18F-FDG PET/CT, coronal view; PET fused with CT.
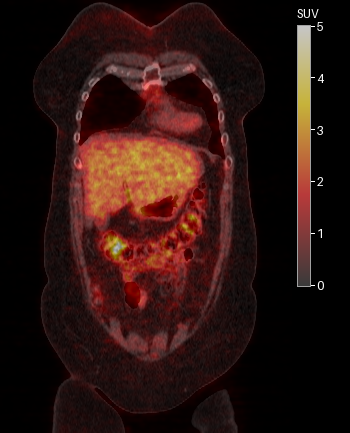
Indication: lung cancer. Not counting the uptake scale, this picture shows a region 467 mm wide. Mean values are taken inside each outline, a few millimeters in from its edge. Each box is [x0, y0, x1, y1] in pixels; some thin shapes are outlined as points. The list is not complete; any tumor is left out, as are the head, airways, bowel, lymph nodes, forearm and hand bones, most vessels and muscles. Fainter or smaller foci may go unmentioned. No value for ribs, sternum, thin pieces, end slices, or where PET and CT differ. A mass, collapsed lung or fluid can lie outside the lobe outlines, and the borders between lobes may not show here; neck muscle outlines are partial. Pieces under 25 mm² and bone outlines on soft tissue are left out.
The plane lies in the front part of the trunk.
Outlined structures:
Gallbladder: [94, 208, 109, 230]; SUVmean about 1.7
Liver: [80, 135, 204, 228]; SUVmean about 2.4
Right middle lobe: [80, 92, 142, 143]; SUVmean about 0.3
Left upper lobe: outline 188,75 192,75 203,84 215,105 222,155 209,149 212,129 204,109 198,104 193,104 179,96 172,95 166,89 168,84 179,81; SUVmean about 0.4
Right upper lobe: [92, 77, 134, 95]
Stomach: [134, 191, 186, 220]; SUVmean about 1.6
Myocardium: [188, 114, 201, 128]
Right ventricle: [154, 99, 191, 132]; SUVmean about 1.2
Sternum: [141, 64, 161, 89]
Right ribs: [107, 66, 112, 72] and [89, 79, 98, 87] and [82, 92, 87, 100] and [76, 111, 81, 119] and [74, 133, 79, 141] and [74, 157, 81, 166]
Left ribs: [202, 79, 211, 87] and [213, 94, 218, 102] and [218, 112, 222, 121] and [221, 133, 227, 143] and [225, 156, 231, 166]
There is also increased uptake at [112, 242, 122, 252] (peak over SUV 5, where the scale ends), outside the named organs.